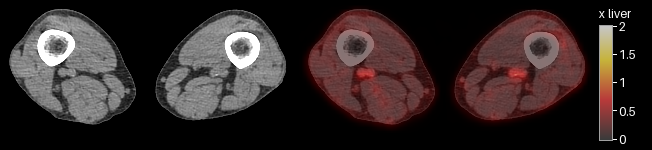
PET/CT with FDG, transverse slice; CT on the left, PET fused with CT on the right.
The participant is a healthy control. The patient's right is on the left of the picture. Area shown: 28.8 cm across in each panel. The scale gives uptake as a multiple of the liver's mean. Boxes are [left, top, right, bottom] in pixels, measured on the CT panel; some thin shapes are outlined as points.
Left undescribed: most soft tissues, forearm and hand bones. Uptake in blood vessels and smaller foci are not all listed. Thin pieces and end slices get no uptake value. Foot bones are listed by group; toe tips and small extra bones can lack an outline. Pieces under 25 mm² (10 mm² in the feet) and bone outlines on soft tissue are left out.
The slice passes through the thighs.
[{"structure": "left femur", "location": "[225, 32, 259, 68]", "uptake": "mean uptake 0.1 times the liver's"}, {"structure": "right femur", "location": "[37, 29, 74, 66]", "uptake": "mean uptake 0.1 times the liver's"}]